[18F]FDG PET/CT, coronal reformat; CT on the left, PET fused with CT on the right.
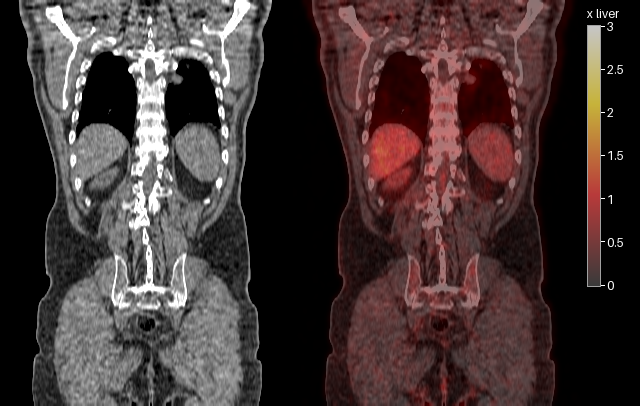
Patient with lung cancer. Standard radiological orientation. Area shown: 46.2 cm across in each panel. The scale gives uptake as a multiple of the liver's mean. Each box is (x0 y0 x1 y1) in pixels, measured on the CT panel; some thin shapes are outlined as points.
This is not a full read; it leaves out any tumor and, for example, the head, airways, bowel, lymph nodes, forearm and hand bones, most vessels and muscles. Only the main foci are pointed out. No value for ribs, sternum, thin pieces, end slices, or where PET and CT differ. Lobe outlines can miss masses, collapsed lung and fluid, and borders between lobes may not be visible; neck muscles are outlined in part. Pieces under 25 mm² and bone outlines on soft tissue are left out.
The plane lies in the back part of the trunk.
Anatomy and uptake:
Right kidney: (90 169 116 186)
Liver: (77 125 127 177); here 1.1 times the whole liver's mean
Lower lobe of the left lung: (166 59 218 133); about 0.4 x liver
Lower lobe of the right lung: (78 66 135 140); about 0.4 x liver
Upper lobe of the right lung: (90 53 126 74); about 0.3 x liver
Spleen: (176 128 218 180); about 0.7 x liver
Aorta: (173 75 181 83)
Left paraspinal muscles: (151 200 189 283) and (154 12 175 49); about 0.3 x liver
Right paraspinal muscles: (108 215 145 280) and (124 16 146 49); about 0.3 x liver
Left gluteus maximus: (163 278 239 405); about 0.2 x liver
Right gluteus maximus: (56 278 136 405); about 0.3 x liver
Left gluteus medius: (186 256 208 286); about 0.2 x liver
Right gluteus medius: (94 256 113 286); about 0.2 x liver
Left iliac bone: (171 253 186 305); about 0.5 x liver
Right iliac bone: (112 253 127 305); about 0.5 x liver
Sacrum: (119 275 178 308); about 0.4 x liver
Left clavicle: (222 0 226 2)
Left scapula: outline 236,0 246,0 248,8 236,27 225,37 223,52 224,58 227,59 229,72 229,80 225,86 222,83 226,74 225,66 222,65 222,41 219,36 209,36 203,28 204,25 208,31 222,31 232,18; about 0.3 x liver
Right scapula: outline 55,6 60,9 63,21 66,22 67,27 70,28 75,37 84,37 93,28 92,36 87,36 86,40 78,41 74,58 71,59 65,91 65,108 63,108 63,91 68,59 73,47 71,41 68,40 67,36 64,36 55,22 49,21 47,18 46,9 54,9; about 0.4 x liver
Vertebrae (parts of 16 levels): (148 16 150 24) and (148 28 151 36) and (144 41 154 52) and (131 50 170 65) and (140 62 144 80) and (155 62 160 74) and (140 81 160 99) and (139 100 161 115) and (140 116 161 130) and (139 131 162 146) and (139 147 163 165) and (138 162 144 174) and (157 166 162 177) and (132 181 144 211) and (149 181 171 211) and (121 200 137 211) and (155 200 159 208) and (135 209 149 227) and (129 222 132 227) and (143 228 148 243) and (146 247 150 261) and (147 262 151 274); about 0.6 x liver
Right ribs: (91 37 115 52) and (114 47 129 55) and (81 59 90 71) and (130 62 138 71) and (76 78 84 86) and (137 78 139 90) and (75 94 80 105) and (138 97 139 102) and (72 112 77 124) and (138 112 139 118) and (136 128 139 136) and (70 131 74 143) and (135 147 137 155) and (71 153 74 165) and (132 166 134 174) and (75 178 79 190) and (86 197 89 205)
Left ribs: (191 41 202 46) and outline 174,47 187,47 188,50 197,50 198,53 206,53 207,56 210,56 211,65 210,61 204,61 203,58 196,58 195,55 179,55 178,52 173,52 and (164 62 175 68) and (210 72 218 83) and (161 75 164 86) and (216 87 221 99) and (162 94 163 102) and (219 106 224 118) and (162 112 163 118) and (222 125 227 140) and (162 128 165 136) and (165 147 167 155) and (222 150 227 161) and (165 172 171 180) and (217 178 221 186) and (205 200 209 202)